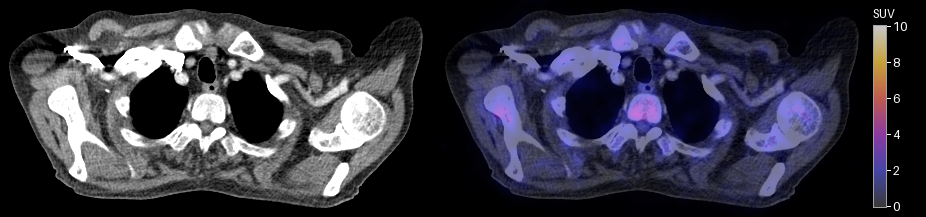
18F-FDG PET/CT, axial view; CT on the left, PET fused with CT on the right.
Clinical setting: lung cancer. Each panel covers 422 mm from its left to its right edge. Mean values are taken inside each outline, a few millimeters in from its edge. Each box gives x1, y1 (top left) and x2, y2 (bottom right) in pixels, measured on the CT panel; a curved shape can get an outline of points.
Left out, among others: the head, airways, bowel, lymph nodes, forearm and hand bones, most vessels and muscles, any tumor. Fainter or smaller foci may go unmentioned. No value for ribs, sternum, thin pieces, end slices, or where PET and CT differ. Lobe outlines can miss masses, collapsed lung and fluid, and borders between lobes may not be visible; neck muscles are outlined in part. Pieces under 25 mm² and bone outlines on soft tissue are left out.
Level of the thoracic inlet.
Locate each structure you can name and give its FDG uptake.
| Structure | Location | Uptake |
|---|---|---|
| left upper lobe | x1=229 y1=74 x2=280 y2=140 | SUVmean 0.5 |
| right upper lobe | x1=132 y1=69 x2=185 y2=137 | SUVmean 0.4 |
| left thyroid lobe | x1=210 y1=46 x2=216 y2=55 | - |
| right thyroid lobe | x1=204 y1=47 x2=209 y2=54 | - |
| left deep back muscles | x1=209 y1=146 x2=237 y2=171 | SUVmean 0.7 |
| right deep back muscles | x1=166 y1=143 x2=199 y2=173 | SUVmean 0.7 |
| left clavicle | x1=229 y1=32 x2=266 y2=60 | SUVmean 1.7 |
| right clavicle | x1=172 y1=25 x2=201 y2=51 | SUVmean 2.2 |
| left humerus | x1=340 y1=91 x2=387 y2=143 | SUVmean 1.7 |
| right humerus | x1=51 y1=75 x2=65 y2=88 | - |
| left scapula | x1=310 y1=123 x2=361 y2=151 and x1=324 y1=163 x2=349 y2=194 | SUVmean 1.6 |
| right scapula | outline 65,85 75,89 78,103 87,117 88,129 114,152 96,142 83,141 80,153 86,171 84,179 69,171 73,153 67,138 67,122 48,104 51,92 | SUVmean 1.9 |
| sternum | x1=198 y1=26 x2=202 y2=32 | - |
| vertebrae (parts of two levels) | x1=192 y1=94 x2=225 y2=122 and x1=172 y1=124 x2=199 y2=148 and x1=213 y1=127 x2=223 y2=133 and x1=193 y1=132 x2=225 y2=153 and x1=221 y1=138 x2=237 y2=154 | SUVmean 3.1 |
| right ribs | x1=138 y1=50 x2=162 y2=77 and x1=116 y1=98 x2=128 y2=116 and x1=155 y1=124 x2=185 y2=143 and x1=121 y1=129 x2=148 y2=146 | - |
| left ribs | x1=267 y1=80 x2=286 y2=102 and x1=278 y1=120 x2=294 y2=137 and x1=235 y1=139 x2=274 y2=156 | - |